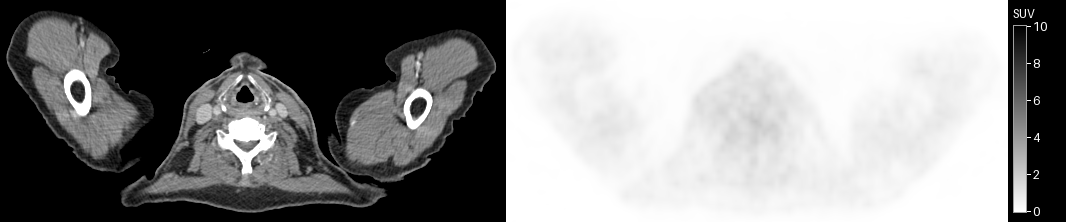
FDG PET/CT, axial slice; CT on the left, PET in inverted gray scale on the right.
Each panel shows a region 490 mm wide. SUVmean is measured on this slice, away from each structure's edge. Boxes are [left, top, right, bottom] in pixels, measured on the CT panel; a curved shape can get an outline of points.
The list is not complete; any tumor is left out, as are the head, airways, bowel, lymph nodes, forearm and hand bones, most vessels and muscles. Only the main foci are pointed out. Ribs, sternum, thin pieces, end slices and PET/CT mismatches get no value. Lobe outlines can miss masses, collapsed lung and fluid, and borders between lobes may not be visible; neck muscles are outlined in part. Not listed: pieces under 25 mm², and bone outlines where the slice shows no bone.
The slice passes through the middle of the neck.
| Structure | Location | Uptake |
|---|---|---|
| left deep back muscles (part) | [254, 159, 277, 181] | SUVmean 0.9 |
| right deep back muscles (part) | [208, 158, 233, 178] | SUVmean 0.7 |
| left humerus | [403, 89, 431, 130] | SUVmean 0.4 |
| right humerus | [64, 70, 91, 116] | SUVmean 0.4 |
| cervical vertebrae (parts of two levels) | [236, 118, 257, 129] and outline 231,122 242,130 252,130 260,124 264,134 277,133 267,149 259,150 250,159 250,172 242,172 241,159 219,144 216,131 229,134 | SUVmean 1.5 |